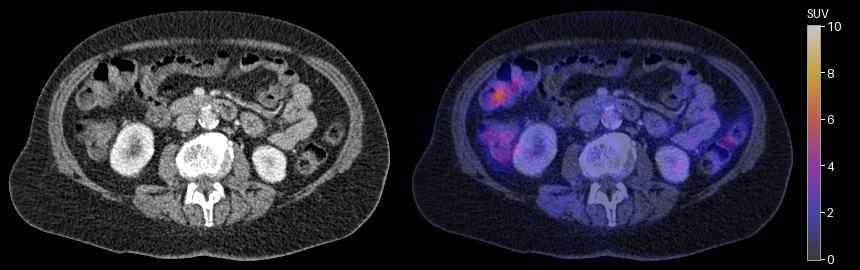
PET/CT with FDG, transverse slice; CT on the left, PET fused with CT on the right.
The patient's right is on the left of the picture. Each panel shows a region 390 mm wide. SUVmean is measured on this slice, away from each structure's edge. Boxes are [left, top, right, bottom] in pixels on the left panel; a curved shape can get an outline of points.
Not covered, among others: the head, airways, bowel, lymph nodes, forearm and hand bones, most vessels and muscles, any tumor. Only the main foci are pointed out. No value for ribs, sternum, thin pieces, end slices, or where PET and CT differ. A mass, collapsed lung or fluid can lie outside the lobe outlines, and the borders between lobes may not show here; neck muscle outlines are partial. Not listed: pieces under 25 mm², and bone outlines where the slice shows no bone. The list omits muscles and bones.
Abdominal level.
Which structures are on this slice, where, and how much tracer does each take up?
[{"structure": "left kidney", "location": "[252, 146, 285, 182]", "uptake": "SUVmean about 2.2"}, {"structure": "right kidney", "location": "[111, 123, 153, 174]", "uptake": "SUVmean about 2.0"}, {"structure": "aorta", "location": "[199, 108, 218, 127]", "uptake": "SUVmean about 1.9"}, {"structure": "inferior vena cava", "location": "[175, 112, 196, 131]", "uptake": "SUVmean about 1.5"}]
There is increased uptake outside the named organs at [88, 87, 103, 102] (peak SUV 6.5 in this picture).